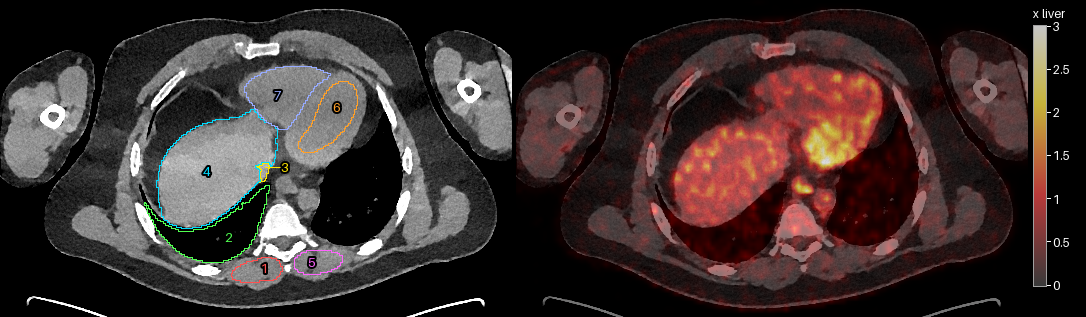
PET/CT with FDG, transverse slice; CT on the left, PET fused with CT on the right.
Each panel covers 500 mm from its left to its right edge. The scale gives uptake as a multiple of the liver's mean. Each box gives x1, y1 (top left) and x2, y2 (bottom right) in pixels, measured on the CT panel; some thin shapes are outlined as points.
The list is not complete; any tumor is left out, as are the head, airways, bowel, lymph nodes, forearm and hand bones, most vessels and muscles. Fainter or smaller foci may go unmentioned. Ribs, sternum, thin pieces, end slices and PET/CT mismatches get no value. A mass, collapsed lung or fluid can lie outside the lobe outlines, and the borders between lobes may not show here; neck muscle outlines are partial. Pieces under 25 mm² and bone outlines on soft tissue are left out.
Level of the lung bases and upper abdomen.
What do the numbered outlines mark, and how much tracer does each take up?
1: right paraspinal muscles, about 0.3 x liver
2: lower lobe of the right lung
3: IVC
4: liver
5: left paraspinal muscles, about 0.3 x liver
6: left ventricle, about 1.1 x liver
7: right ventricle, about 0.8 x liver
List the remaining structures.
Lower lobe of the left lung: x1=312 y1=148 x2=403 y2=245
Upper lobe of the left lung: x1=365 y1=112 x2=398 y2=150
Heart muscle: outline 340,73 354,76 364,89 364,115 356,135 350,145 330,162 314,166 297,162 286,151 284,133 297,119 315,87 329,76; about 1.4 x liver
Aorta: x1=298 y1=189 x2=320 y2=211; about 1.0 x liver
Left humerus: x1=457 y1=79 x2=481 y2=102; about 0.3 x liver
Right humerus: x1=40 y1=103 x2=63 y2=127; about 0.3 x liver
Sternum: x1=246 y1=43 x2=278 y2=58
Vertebrae (parts of two levels): x1=264 y1=205 x2=301 y2=236 and x1=293 y1=241 x2=303 y2=248 and x1=267 y1=243 x2=277 y2=248 and x1=265 y1=245 x2=304 y2=262; about 0.7 x liver
Right ribs: x1=151 y1=70 x2=183 y2=108 and x1=131 y1=143 x2=139 y2=175 and outline 135,204 142,206 150,218 153,224 154,237 159,243 155,242 144,229 138,217 and x1=254 y1=234 x2=266 y2=254 and x1=192 y1=266 x2=220 y2=274
Left ribs: x1=377 y1=86 x2=396 y2=126 and x1=403 y1=149 x2=411 y2=172 and x1=397 y1=192 x2=408 y2=223 and x1=301 y1=230 x2=316 y2=245 and x1=356 y1=240 x2=380 y2=254